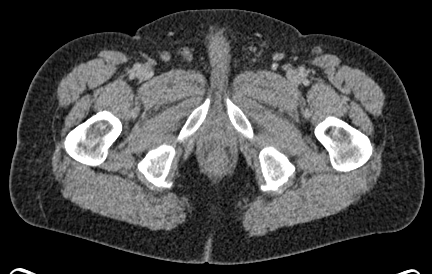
CT, axial slice, soft-tissue window.
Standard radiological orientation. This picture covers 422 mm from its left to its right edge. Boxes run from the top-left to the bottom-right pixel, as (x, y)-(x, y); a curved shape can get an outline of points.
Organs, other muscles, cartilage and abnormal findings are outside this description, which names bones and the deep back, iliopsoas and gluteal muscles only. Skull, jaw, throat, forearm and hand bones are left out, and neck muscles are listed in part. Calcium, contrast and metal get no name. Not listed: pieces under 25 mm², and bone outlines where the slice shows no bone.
Pelvic level.
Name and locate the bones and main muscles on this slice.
| Structure | Location |
|---|---|
| left ischium | (259, 148)-(293, 190) |
| left inferior pubic (ischiopubic) ramus | (225, 99)-(253, 142) |
| right ischium | (139, 145)-(175, 187) |
| right inferior pubic (ischiopubic) ramus and ischium | outline (206, 100) (209, 100) (209, 107) (201, 124) (187, 138) (181, 142) (177, 141) (186, 120) (190, 118) (194, 109) |
| left femur | (315, 116)-(371, 171) |
| right femur | (65, 111)-(121, 165) |
| left gluteus maximus | (243, 175)-(369, 233) |
| right gluteus maximus | (62, 165)-(185, 227) |
| left iliopsoas | (310, 83)-(341, 113) |
| right iliopsoas | (99, 80)-(132, 111) |